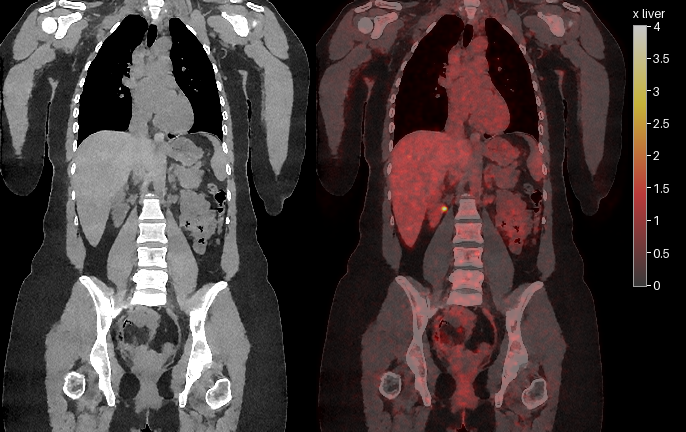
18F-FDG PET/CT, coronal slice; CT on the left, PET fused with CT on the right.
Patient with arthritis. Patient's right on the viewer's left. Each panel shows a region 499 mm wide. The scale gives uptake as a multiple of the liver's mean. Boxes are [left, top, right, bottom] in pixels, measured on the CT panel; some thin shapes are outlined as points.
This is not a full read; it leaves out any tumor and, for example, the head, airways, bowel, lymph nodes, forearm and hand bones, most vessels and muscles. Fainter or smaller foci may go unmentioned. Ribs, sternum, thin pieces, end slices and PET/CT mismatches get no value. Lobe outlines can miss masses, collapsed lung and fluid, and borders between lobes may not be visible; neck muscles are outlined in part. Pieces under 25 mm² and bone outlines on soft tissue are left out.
The plane lies in the middle of the trunk.
[{"structure": "left adrenal", "location": "[168, 171, 174, 188]"}, {"structure": "right kidney", "location": "[112, 190, 127, 225]"}, {"structure": "liver", "location": "[74, 130, 137, 245] and [143, 139, 153, 164]", "uptake": "here 1.0 times the whole liver's mean"}, {"structure": "lower lobe of the left lung", "location": "[189, 114, 221, 138] and [169, 134, 174, 136]", "uptake": "about 0.2 x liver"}, {"structure": "lower lobe of the right lung", "location": "[77, 101, 131, 144]", "uptake": "about 0.2 x liver"}, {"structure": "middle lobe of the right lung", "location": "[79, 80, 130, 106]", "uptake": "about 0.2 x liver"}, {"structure": "upper lobe of the left lung", "location": "[169, 17, 221, 119]", "uptake": "about 0.2 x liver"}, {"structure": "upper lobe of the right lung", "location": "[84, 14, 146, 81]", "uptake": "about 0.2 x liver"}, {"structure": "pancreas", "location": "[175, 166, 203, 186]", "uptake": "about 0.5 x liver"}, {"structure": "spleen", "location": "[206, 134, 225, 180]", "uptake": "about 0.6 x liver"}, {"structure": "stomach with its contents", "location": "[166, 136, 202, 164]", "uptake": "about 0.8 x liver"}, {"structure": "heart muscle", "location": "outline 174,94 181,94 187,97 193,111 192,124 181,133 165,131 155,124 157,115 165,125 171,127 180,127 185,123 188,116 185,105 175,98", "uptake": "about 0.8 x liver"}, {"structure": "left atrium", "location": "[136, 79, 172, 114]", "uptake": "about 0.8 x liver"}, {"structure": "right atrium", "location": "[132, 101, 146, 118]", "uptake": "about 0.8 x liver"}, {"structure": "left ventricle", "location": "[159, 97, 187, 126]", "uptake": "about 0.8 x liver"}, {"structure": "aorta", "location": "[152, 152, 165, 191] and [152, 39, 171, 53]", "uptake": "about 0.7 x liver"}, {"structure": "IVC", "location": "[128, 115, 148, 181]", "uptake": "about 0.8 x liver"}, {"structure": "portal or splenic vein", "location": "[197, 165, 199, 169]"}, {"structure": "pulmonary artery", "location": "[146, 56, 170, 73]", "uptake": "about 0.8 x liver"}, {"structure": "left gluteus maximus", "location": "[216, 408, 235, 431] and [239, 342, 246, 371]", "uptake": "about 0.2 x liver"}, {"structure": "right gluteus maximus", "location": "[51, 390, 73, 431] and [48, 327, 62, 380]", "uptake": "about 0.2 x liver"}, {"structure": "left gluteus medius", "location": "[209, 290, 243, 379]", "uptake": "about 0.2 x liver"}, {"structure": "right gluteus medius", "location": "[59, 282, 93, 372]", "uptake": "about 0.2 x liver"}, {"structure": "left gluteus minimus", "location": "[208, 333, 221, 371]"}, {"structure": "right gluteus minimus", "location": "[85, 346, 89, 357] and [93, 331, 95, 334]"}, {"structure": "left psoas muscle", "location": "[166, 211, 205, 305]", "uptake": "about 0.1 x liver"}, {"structure": "right psoas muscle", "location": "[108, 210, 137, 289]", "uptake": "about 0.2 x liver"}, {"structure": "right iliopsoas muscle", "location": "[94, 278, 109, 292]"}, {"structure": "left iliac bone, acetabulum and ischium", "location": "outline 220,280 223,280 226,284 210,302 203,321 203,331 209,347 210,360 190,386 184,406 180,406 178,396 186,384 186,371 193,344 190,312 191,310 197,310 202,305 210,287", "uptake": "about 0.5 x liver"}, {"structure": "right iliac bone, acetabulum and ischium", "location": "outline 82,275 88,276 104,296 108,298 109,307 111,308 111,314 109,315 111,316 111,321 104,333 104,344 106,345 109,367 108,380 114,398 111,405 107,404 104,393 98,387 98,373 91,365 91,347 97,336 97,315 93,298 88,288 79,279 79,276", "uptake": "about 0.5 x liver"}, {"structure": "sacrum", "location": "[130, 291, 165, 305] and [112, 298, 126, 315]", "uptake": "about 0.7 x liver"}, {"structure": "right clavicle", "location": "[58, 0, 84, 9]", "uptake": "about 0.4 x liver"}, {"structure": "left femur", "location": "[206, 377, 230, 407] and [204, 363, 209, 367]", "uptake": "about 0.3 x liver"}, {"structure": "right femur", "location": "[63, 372, 84, 397]", "uptake": "about 0.1 x liver"}, {"structure": "right humerus", "location": "[42, 15, 55, 31]", "uptake": "about 0.2 x liver"}, {"structure": "left scapula", "location": "[222, 10, 248, 34] and [247, 1, 263, 10]", "uptake": "about 0.6 x liver"}, {"structure": "right scapula", "location": "[54, 10, 80, 38] and [39, 1, 55, 13]", "uptake": "about 0.5 x liver"}, {"structure": "vertebrae (parts of six levels)", "location": "[147, 0, 163, 4] and [149, 6, 160, 16] and [138, 199, 163, 217] and [136, 222, 167, 241] and [138, 246, 165, 265] and [133, 268, 167, 290]", "uptake": "about 0.7 x liver"}, {"structure": "right ribs", "location": "[110, 22, 119, 31] and [94, 41, 101, 51] and [84, 60, 90, 69] and [80, 79, 83, 85] and [74, 94, 79, 101] and [73, 109, 78, 116] and [73, 122, 78, 131] and [73, 140, 76, 150] and [71, 164, 74, 173] and [72, 191, 74, 199] and [74, 216, 76, 225]"}, {"structure": "left ribs", "location": "[186, 25, 195, 34] and [202, 45, 209, 53] and [213, 64, 217, 70] and [216, 81, 220, 89] and [219, 97, 223, 105] and [222, 111, 226, 119] and [222, 125, 226, 134] and [222, 144, 226, 153] and [226, 165, 229, 174] and [227, 191, 229, 199] and [226, 217, 228, 222]"}]
Increased uptake in or close to the right kidney lies at [125, 206, 130, 210]; up to 3.9 x liver.